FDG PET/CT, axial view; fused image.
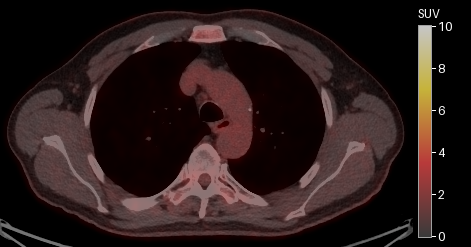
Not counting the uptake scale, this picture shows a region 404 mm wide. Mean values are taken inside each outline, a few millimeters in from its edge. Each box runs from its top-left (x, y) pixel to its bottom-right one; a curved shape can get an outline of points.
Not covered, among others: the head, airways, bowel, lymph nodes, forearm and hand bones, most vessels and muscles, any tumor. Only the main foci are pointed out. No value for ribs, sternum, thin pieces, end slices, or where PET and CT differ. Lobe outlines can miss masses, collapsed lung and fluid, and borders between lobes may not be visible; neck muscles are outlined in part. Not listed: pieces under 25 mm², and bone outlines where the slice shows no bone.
The slice passes through the chest.
On this slice:
- Left lower lobe: outline (229, 165) (265, 186) (269, 192) (255, 193) (246, 189) (233, 176)
- Left upper lobe: (223, 42) to (325, 192); SUVmean about 0.3
- Right upper lobe: (90, 42) to (208, 196); SUVmean about 0.3
- Aorta: (204, 69) to (251, 158); SUVmean about 1.4
- Left deep back muscles: (208, 197) to (241, 217); SUVmean about 0.7
- Right deep back muscles: (168, 197) to (199, 216); SUVmean about 0.9
- Left scapula: outline (351, 142) (359, 142) (363, 144) (363, 148) (351, 153) (338, 172) (314, 192) (302, 214) (287, 217) (338, 168)
- Right scapula: outline (49, 136) (60, 138) (72, 167) (94, 189) (105, 211) (99, 209) (95, 194) (74, 174) (66, 157) (44, 140)
- Sternum: (189, 25) to (225, 42)
- Vertebrae (parts of two levels): (194, 144) to (218, 161) and outline (193, 154) (200, 161) (217, 163) (217, 179) (231, 189) (237, 200) (228, 202) (221, 194) (213, 193) (190, 194) (175, 204) (171, 201) (173, 193) (190, 180) (189, 161) and (199, 195) to (209, 216); SUVmean about 1.3
- Right ribs: (133, 41) to (152, 53) and (84, 90) to (94, 127) and (89, 156) to (103, 182) and outline (183, 167) (186, 169) (185, 178) (172, 188) (168, 197) (160, 196) (154, 204) (139, 209) (125, 204) (126, 201) (150, 197) (165, 190)
- Left ribs: (262, 37) to (282, 50) and (322, 92) to (331, 127) and (300, 165) to (317, 187) and outline (223, 165) (241, 186) (263, 199) (266, 204) (241, 199) (221, 177)